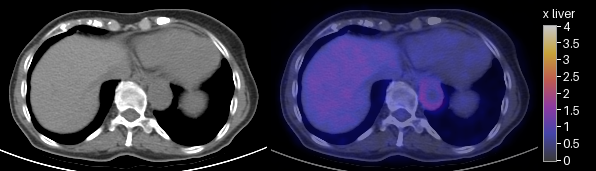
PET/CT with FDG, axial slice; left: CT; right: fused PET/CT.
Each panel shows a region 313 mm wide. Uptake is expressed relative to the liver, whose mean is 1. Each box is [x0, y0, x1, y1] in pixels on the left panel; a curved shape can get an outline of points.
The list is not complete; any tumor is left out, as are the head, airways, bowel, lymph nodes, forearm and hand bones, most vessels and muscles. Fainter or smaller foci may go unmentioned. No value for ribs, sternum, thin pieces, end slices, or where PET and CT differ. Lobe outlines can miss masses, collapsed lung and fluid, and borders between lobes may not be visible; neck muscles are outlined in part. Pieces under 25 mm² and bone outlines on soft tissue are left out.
Lower chest and upper abdomen.
| Structure | Location | Uptake |
|---|---|---|
| liver | [31, 36, 124, 131] | here 1.0 times the whole liver's mean |
| left lower lobe | [154, 59, 233, 145] | mean uptake 0.3 times the liver's |
| right lower lobe | outline 113,80 116,84 110,106 101,123 84,139 76,143 61,143 36,129 33,118 43,130 56,135 71,135 84,130 97,117 103,83 and outline 58,35 61,36 60,38 50,43 35,60 33,66 30,68 28,78 28,89 27,89 27,73 29,72 29,68 31,62 33,61 36,51 45,41 | - |
| right middle lobe | [59, 26, 105, 35] | - |
| myocardium | [163, 39, 219, 84] | - |
| left ventricle | [181, 45, 214, 76] | mean uptake 0.6 times the liver's |
| right ventricle | [135, 30, 197, 67] | mean uptake 0.7 times the liver's |
| aorta | [148, 81, 171, 109] | mean uptake 0.9 times the liver's |
| inferior vena cava | [107, 66, 129, 77] | - |
| left deep back muscles | [133, 131, 172, 151] | mean uptake 0.3 times the liver's |
| right deep back muscles | [89, 129, 124, 149] | mean uptake 0.4 times the liver's |
| vertebrae (parts of two levels) | [109, 83, 151, 132] and [126, 132, 130, 145] | mean uptake 0.6 times the liver's |
| right ribs | [48, 26, 63, 35] and [24, 56, 31, 71] and [21, 81, 25, 97] and [23, 106, 30, 121] and [87, 128, 101, 139] and [40, 135, 58, 146] | - |
| left ribs | [212, 37, 228, 57] and [233, 73, 239, 88] and [230, 98, 236, 114] and [155, 122, 168, 138] and [217, 124, 228, 139] and [183, 146, 202, 152] | - |